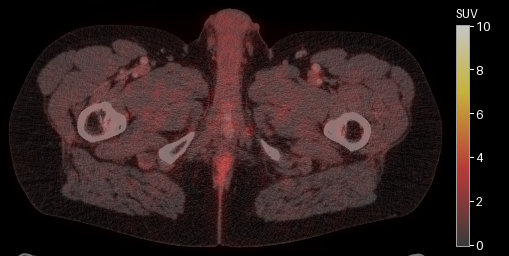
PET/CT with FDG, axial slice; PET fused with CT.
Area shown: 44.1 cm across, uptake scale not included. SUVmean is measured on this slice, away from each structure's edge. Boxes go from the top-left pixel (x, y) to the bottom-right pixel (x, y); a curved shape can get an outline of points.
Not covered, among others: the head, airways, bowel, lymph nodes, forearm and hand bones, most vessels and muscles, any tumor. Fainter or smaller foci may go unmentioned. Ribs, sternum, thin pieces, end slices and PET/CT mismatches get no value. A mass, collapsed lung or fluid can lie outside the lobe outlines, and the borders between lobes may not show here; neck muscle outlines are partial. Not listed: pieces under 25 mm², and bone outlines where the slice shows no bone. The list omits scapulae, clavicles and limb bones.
The slice passes through the pelvis.
Structures:
Left gluteus maximus: (260, 163) to (375, 219); SUVmean 0.6
Right gluteus maximus: (66, 152) to (181, 213); SUVmean 0.6
Right iliopsoas: (112, 94) to (119, 102)
Left hip bone: (260, 138) to (281, 161)
Right hip bone: (159, 132) to (193, 164); SUVmean 0.7